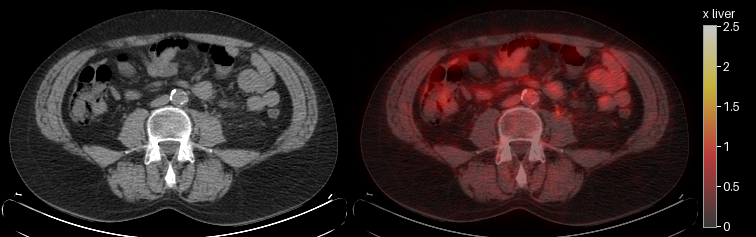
[18F]FDG PET/CT, axial slice; left: CT; right: fused PET/CT.
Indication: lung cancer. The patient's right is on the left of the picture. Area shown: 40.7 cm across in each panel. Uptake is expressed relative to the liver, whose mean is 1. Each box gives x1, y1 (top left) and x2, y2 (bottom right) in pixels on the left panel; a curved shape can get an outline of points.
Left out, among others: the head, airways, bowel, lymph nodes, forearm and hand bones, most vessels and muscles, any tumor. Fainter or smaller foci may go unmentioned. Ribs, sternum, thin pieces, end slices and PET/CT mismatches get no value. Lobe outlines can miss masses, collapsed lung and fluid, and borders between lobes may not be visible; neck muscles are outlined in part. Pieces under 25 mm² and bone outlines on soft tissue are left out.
Abdomen.
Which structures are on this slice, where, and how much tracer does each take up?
| Structure | Location | Uptake |
|---|---|---|
| aorta | x1=170 y1=89 x2=186 y2=103 | - |
| inferior vena cava | x1=151 y1=96 x2=168 y2=106 | - |
| left deep back muscles | x1=178 y1=157 x2=228 y2=201 | mean uptake 0.3 times the liver's |
| right deep back muscles | x1=110 y1=162 x2=163 y2=198 | mean uptake 0.3 times the liver's |
| left psoas | x1=193 y1=113 x2=221 y2=145 | mean uptake 0.3 times the liver's |
| right psoas | x1=122 y1=111 x2=145 y2=147 | mean uptake 0.3 times the liver's |
| vertebrae (parts of two levels) | outline 170,107 182,111 188,118 188,139 211,150 194,146 191,149 194,160 191,162 180,148 181,143 178,140 165,139 157,143 158,148 147,164 144,148 126,152 131,147 148,144 149,118 156,110 and x1=178 y1=150 x2=186 y2=160 and x1=153 y1=152 x2=160 y2=160 and x1=165 y1=167 x2=174 y2=185 | mean uptake 0.4 times the liver's |